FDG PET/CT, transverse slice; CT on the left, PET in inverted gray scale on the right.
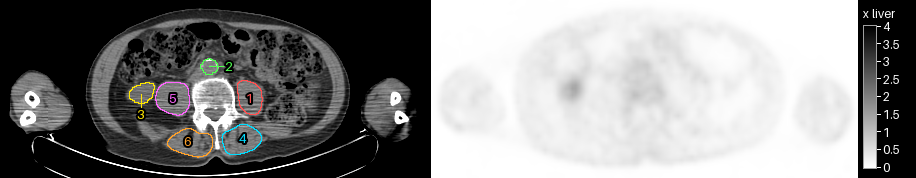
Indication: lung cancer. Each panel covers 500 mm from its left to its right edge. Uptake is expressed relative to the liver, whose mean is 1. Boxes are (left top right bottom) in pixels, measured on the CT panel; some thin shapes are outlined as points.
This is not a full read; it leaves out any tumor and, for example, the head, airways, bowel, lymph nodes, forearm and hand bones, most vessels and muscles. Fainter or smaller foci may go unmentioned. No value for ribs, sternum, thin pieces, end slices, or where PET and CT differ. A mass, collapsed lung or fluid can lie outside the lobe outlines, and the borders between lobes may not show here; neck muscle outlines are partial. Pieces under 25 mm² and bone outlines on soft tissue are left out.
The slice passes through the abdomen.
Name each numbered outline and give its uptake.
1: left psoas muscle, about 0.2 x liver
2: aorta, about 0.8 x liver
3: right kidney
4: left paraspinal muscles, about 0.3 x liver
5: right psoas muscle, about 0.3 x liver
6: right paraspinal muscles, about 0.3 x liver
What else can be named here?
Vertebrae (parts of two levels): (192 78 245 148) and (203 122 207 128); about 0.7 x liver